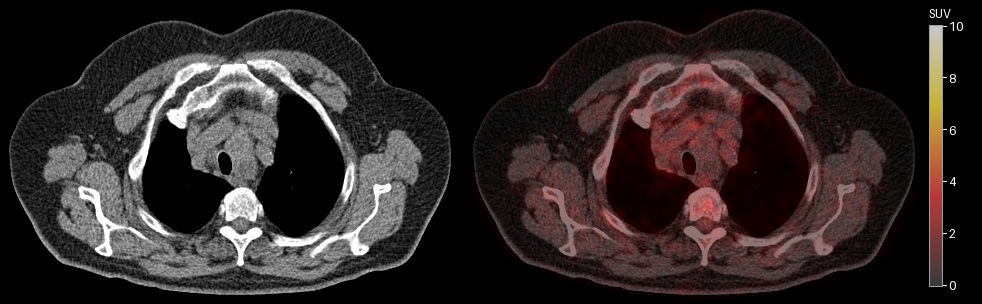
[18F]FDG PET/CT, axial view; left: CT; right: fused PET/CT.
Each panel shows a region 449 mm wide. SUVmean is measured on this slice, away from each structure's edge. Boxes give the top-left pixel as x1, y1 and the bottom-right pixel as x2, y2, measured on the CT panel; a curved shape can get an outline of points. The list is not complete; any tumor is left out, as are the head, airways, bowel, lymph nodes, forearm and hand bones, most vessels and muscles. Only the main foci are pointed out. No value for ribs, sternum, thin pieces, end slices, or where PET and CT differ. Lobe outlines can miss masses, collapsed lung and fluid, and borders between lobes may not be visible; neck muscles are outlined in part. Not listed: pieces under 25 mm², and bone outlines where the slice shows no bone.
The slice passes through the chest.
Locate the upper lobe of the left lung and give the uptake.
At x1=257 y1=100 x2=342 y2=234; mean SUV 0.5.
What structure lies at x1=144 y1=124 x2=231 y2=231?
Upper lobe of the right lung, mean SUV 0.5.
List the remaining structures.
Lower lobe of the left lung: x1=306 y1=218 x2=322 y2=231
Vertebrae (parts of two levels): x1=226 y1=187 x2=253 y2=199 and x1=226 y1=196 x2=257 y2=220 and outline 221,227 229,227 240,235 250,229 260,230 259,236 249,240 243,249 240,265 237,246 224,236 220,231; mean SUV 2.1
Right scapula: outline 81,186 97,191 106,218 117,225 138,229 138,233 148,240 115,229 109,235 111,254 99,253 96,248 103,242 104,232 93,203 80,196; mean SUV 1.1
Left paraspinal muscles: x1=247 y1=240 x2=280 y2=265; mean SUV 0.6
Right paraspinal muscles: x1=198 y1=238 x2=236 y2=263; mean SUV 0.8
Left scapula: outline 377,184 389,184 390,188 379,195 375,214 358,234 359,242 367,247 366,251 354,253 343,238 317,250 324,240 350,233 372,213 375,207 373,188
Right ribs: outline 177,79 180,83 161,102 153,117 144,152 144,174 134,181 130,172 132,161 145,143 152,112 and x1=168 y1=115 x2=184 y2=128 and x1=140 y1=211 x2=172 y2=233
Left ribs: outline 289,80 316,100 338,140 322,122 309,99 289,85 287,82 and x1=339 y1=167 x2=353 y2=201 and x1=259 y1=206 x2=262 y2=214 and x1=285 y1=234 x2=319 y2=245
Sternum: x1=202 y1=63 x2=261 y2=106